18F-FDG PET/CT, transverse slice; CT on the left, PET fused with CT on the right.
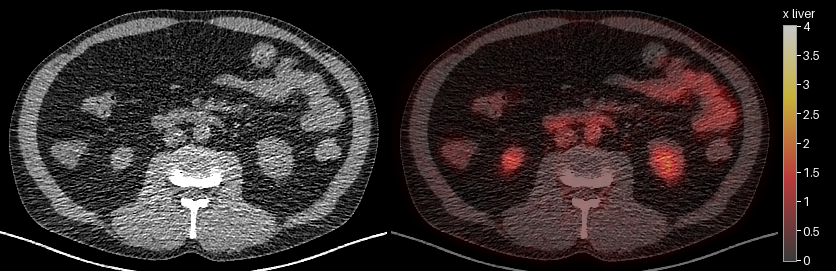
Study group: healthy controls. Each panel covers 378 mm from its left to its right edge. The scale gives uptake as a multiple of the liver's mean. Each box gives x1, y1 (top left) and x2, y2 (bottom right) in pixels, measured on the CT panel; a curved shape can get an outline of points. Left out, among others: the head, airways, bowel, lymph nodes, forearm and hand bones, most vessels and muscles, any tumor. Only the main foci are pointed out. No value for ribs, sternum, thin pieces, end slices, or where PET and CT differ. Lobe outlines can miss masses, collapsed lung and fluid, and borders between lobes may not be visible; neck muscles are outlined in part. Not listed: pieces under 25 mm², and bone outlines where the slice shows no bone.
Abdominal level.
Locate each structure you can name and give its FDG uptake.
Structures:
Left kidney: x1=256 y1=136 x2=295 y2=178; mean uptake 1.1 times the liver's
Right kidney: x1=110 y1=144 x2=133 y2=171; mean uptake 1.2 times the liver's
Pancreas: x1=168 y1=107 x2=189 y2=117
Aorta: x1=193 y1=125 x2=210 y2=143; mean uptake 0.9 times the liver's
Inferior vena cava: x1=164 y1=127 x2=182 y2=146; mean uptake 0.7 times the liver's
Left deep back muscles: x1=199 y1=205 x2=269 y2=249; mean uptake 0.2 times the liver's
Right deep back muscles: x1=116 y1=204 x2=188 y2=246; mean uptake 0.2 times the liver's
Left psoas: x1=222 y1=153 x2=240 y2=197; mean uptake 0.2 times the liver's
Right psoas: x1=144 y1=154 x2=168 y2=194; mean uptake 0.2 times the liver's
Vertebra: x1=170 y1=170 x2=220 y2=187 and outline 182,198 191,199 192,201 208,199 206,206 199,206 195,210 194,237 190,237 192,210 181,203